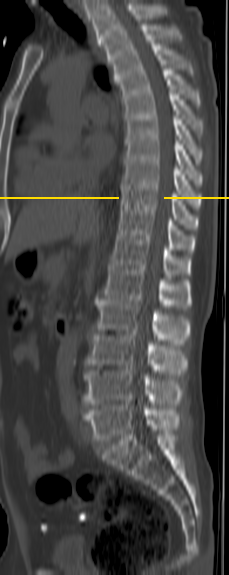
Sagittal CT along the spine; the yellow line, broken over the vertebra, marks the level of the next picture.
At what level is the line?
The line crosses the T10 vertebral body.
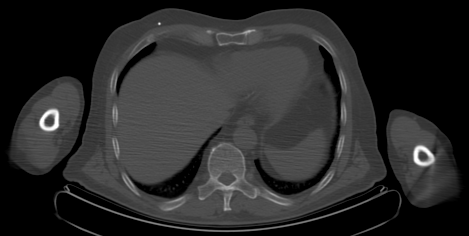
CT, axial slice, bone window.
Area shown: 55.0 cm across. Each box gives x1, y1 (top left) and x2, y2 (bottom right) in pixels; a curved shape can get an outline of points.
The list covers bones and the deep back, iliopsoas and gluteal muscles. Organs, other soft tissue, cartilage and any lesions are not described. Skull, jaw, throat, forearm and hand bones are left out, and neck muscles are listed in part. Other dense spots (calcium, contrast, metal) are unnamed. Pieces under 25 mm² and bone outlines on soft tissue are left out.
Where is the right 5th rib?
At x1=130 y1=39 x2=149 y2=55.
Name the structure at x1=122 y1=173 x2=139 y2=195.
Right 9th rib.
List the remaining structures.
Left 10th rib: outline 248,173 251,173 269,192 294,202 284,205 263,198 258,191 259,188 248,181
Part of T9: x1=224 y1=193 x2=231 y2=210
Right 8th rib: x1=112 y1=138 x2=119 y2=158
Left 5th rib: x1=315 y1=37 x2=334 y2=55
Left 8th rib: x1=337 y1=136 x2=344 y2=156
Right 10th rib: x1=161 y1=196 x2=186 y2=210
Right 7th rib: x1=112 y1=105 x2=116 y2=125
Right deep back muscles: x1=185 y1=194 x2=222 y2=214
T10 vertebra: x1=198 y1=143 x2=256 y2=199
Right humerus: x1=39 y1=108 x2=59 y2=132
Left 7th rib: x1=341 y1=104 x2=345 y2=123
Left humerus: x1=413 y1=144 x2=435 y2=166
Right 6th rib: x1=111 y1=71 x2=116 y2=92
Left 9th rib: x1=312 y1=171 x2=333 y2=193
Left 6th rib: x1=339 y1=71 x2=346 y2=92
Sternum: x1=215 y1=32 x2=246 y2=45
Left deep back muscles: x1=231 y1=194 x2=273 y2=214